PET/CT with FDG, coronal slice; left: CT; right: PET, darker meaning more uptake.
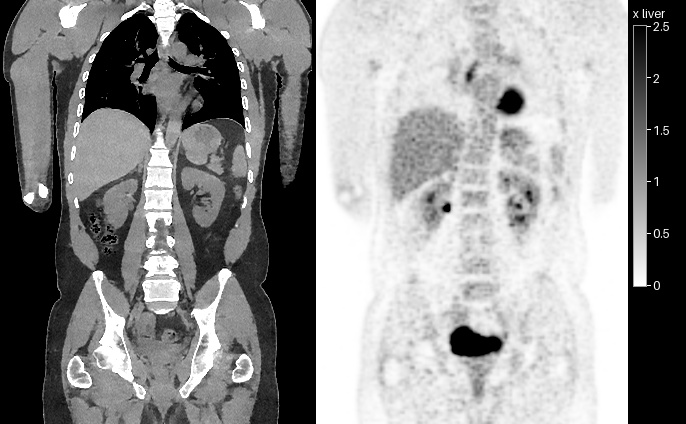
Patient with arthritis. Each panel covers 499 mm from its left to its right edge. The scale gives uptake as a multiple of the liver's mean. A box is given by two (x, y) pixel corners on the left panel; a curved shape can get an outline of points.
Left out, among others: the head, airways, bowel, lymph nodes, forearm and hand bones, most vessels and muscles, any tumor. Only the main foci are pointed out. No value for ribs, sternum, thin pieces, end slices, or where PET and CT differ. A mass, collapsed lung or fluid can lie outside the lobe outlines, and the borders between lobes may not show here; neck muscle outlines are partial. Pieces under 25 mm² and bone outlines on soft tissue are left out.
The plane lies in the middle of the trunk.
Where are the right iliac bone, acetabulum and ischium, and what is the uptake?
Outline (94, 270) (101, 271) (101, 285) (106, 302) (115, 313) (122, 316) (121, 335) (130, 361) (132, 379) (127, 379) (114, 372) (112, 370) (113, 355) (106, 349) (100, 348) (99, 339) (105, 330) (105, 314) (91, 274); about 0.4 x liver.
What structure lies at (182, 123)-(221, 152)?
Stomach with its contents, about 0.8 x liver.
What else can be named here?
Vertebrae (parts of 12 levels): (155, 0)-(168, 0) and (154, 1)-(174, 15) and (156, 16)-(174, 29) and (160, 31)-(170, 42) and (152, 133)-(165, 147) and (147, 149)-(171, 165) and (145, 166)-(172, 185) and (144, 189)-(172, 207) and (145, 211)-(171, 229) and (146, 235)-(153, 245) and (166, 235)-(174, 245) and (151, 249)-(165, 252) and (143, 255)-(177, 274) and (142, 279)-(179, 300); about 0.7 x liver
Pulmonary artery: (183, 55)-(195, 65); about 0.8 x liver
IVC: (138, 146)-(146, 163)
Right humerus: (38, 183)-(47, 195)
Spleen: (232, 144)-(246, 175) and (186, 148)-(206, 163); about 0.7 x liver
Left gluteus medius: (220, 278)-(252, 352); about 0.2 x liver
Left kidney: (182, 166)-(224, 225); about 1.1 x liver
Right ribs: outline (141, 4) (148, 5) (148, 7) (145, 9) (136, 10) (128, 18) (121, 19) (122, 15) (128, 13) (129, 11) and (150, 16)-(154, 22) and (100, 33)-(109, 39) and (89, 55)-(95, 62) and (82, 71)-(87, 80) and (80, 89)-(84, 98) and (77, 105)-(81, 115) and (73, 124)-(78, 137) and (71, 146)-(74, 159) and (68, 173)-(72, 183) and (74, 199)-(78, 207)
Left iliacus muscle: (197, 280)-(217, 305); about 0.2 x liver
Right gluteus medius: (68, 278)-(95, 355); about 0.3 x liver
Left iliac bone, acetabulum and ischium: outline (222, 268) (228, 269) (232, 274) (221, 291) (221, 297) (214, 313) (213, 328) (220, 345) (214, 355) (211, 367) (183, 398) (180, 395) (180, 386) (189, 378) (194, 350) (200, 334) (194, 313) (196, 309) (205, 309) (216, 297) (220, 287) (219, 273); about 0.4 x liver
Right psoas muscle: (122, 199)-(143, 290); about 0.2 x liver
Lower lobe of the right lung: (81, 78)-(155, 130); about 0.3 x liver
Left femur: (232, 354)-(252, 380) and (214, 351)-(220, 358); about 0.1 x liver
Pancreas: (208, 160)-(223, 173)
Sacrum: (155, 309)-(169, 312)
Left gluteus maximus: (223, 390)-(251, 423); about 0.2 x liver
Right scapula: (58, 1)-(85, 27); about 0.4 x liver
Liver: (73, 108)-(148, 199); here 1.0 times the whole liver's mean
Right femur: (67, 355)-(90, 387) and (93, 346)-(115, 368); about 0.1 x liver
Lower lobe of the left lung: (182, 99)-(244, 128); about 0.3 x liver
Right kidney: (103, 178)-(137, 227); about 1.1 x liver
Middle lobe of the right lung: (104, 73)-(130, 83)
Left gluteus minimus: outline (218, 309) (221, 310) (219, 319) (231, 345) (231, 352) (228, 352) (225, 348) (220, 339) (218, 329) (216, 328)
Upper lobe of the right lung: (88, 13)-(156, 78); about 0.2 x liver
Heart muscle: (193, 98)-(201, 107); peak above the display maximum of 2.5 x liver
Upper lobe of the left lung: (177, 13)-(242, 105); about 0.3 x liver
Left scapula: (239, 0)-(263, 28); about 0.4 x liver
Left psoas muscle: (173, 198)-(194, 282); about 0.2 x liver
Left atrium: (152, 78)-(177, 98)
Bladder: (138, 339)-(163, 352) and (171, 345)-(179, 349); peak above the display maximum of 2.5 x liver
Portal or splenic vein: (210, 154)-(220, 159)
Aorta: (166, 110)-(181, 147) and (171, 43)-(186, 60); about 0.8 x liver
Right adrenal: (130, 163)-(141, 173)
Right iliopsoas muscle: (101, 278)-(128, 314); about 0.2 x liver
Left ribs: (174, 4)-(186, 9) and (193, 10)-(208, 22) and (175, 14)-(179, 19) and (220, 31)-(228, 38) and (232, 48)-(238, 54) and (237, 63)-(242, 70) and (241, 80)-(246, 89) and (242, 98)-(246, 109) and (244, 118)-(249, 130) and (247, 144)-(249, 157) and (249, 170)-(252, 182) and (242, 198)-(246, 208)
Right ischiopubic ramus and ischium: (133, 383)-(144, 398)
Right gluteus maximus: (72, 399)-(98, 423) and (66, 336)-(69, 343); about 0.2 x liver
Right gluteus minimus: outline (96, 304) (98, 304) (104, 319) (103, 333) (96, 341) (91, 352) (82, 354) (85, 352) (94, 333); about 0.3 x liver
Increased uptake in or close to the bladder lies at (134, 326)-(185, 355); peak above the display maximum of 2.5 x liver. On PET there is increased uptake at (200, 204)-(204, 207), (203, 216)-(207, 220) and (210, 191)-(213, 197), in or next to the left kidney (highest among them: peak above the display maximum of 2.5 x liver). On PET there is increased uptake at (126, 204)-(133, 210), in or next to the right kidney (peak above the display maximum of 2.5 x liver). The bladder's area of uptake on PET is larger than its outline on the CT.
A focus of increased uptake lies in the chest, near the midline, at (150, 63)-(159, 75); up to 2.1 x liver.